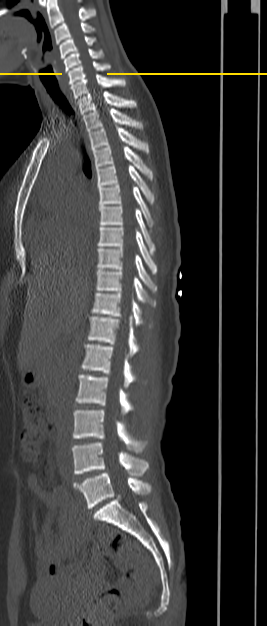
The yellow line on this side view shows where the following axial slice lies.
The line runs through the body of C6.
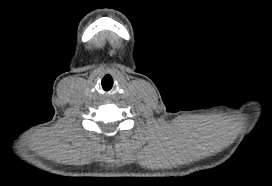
Axial CT, soft-tissue window.
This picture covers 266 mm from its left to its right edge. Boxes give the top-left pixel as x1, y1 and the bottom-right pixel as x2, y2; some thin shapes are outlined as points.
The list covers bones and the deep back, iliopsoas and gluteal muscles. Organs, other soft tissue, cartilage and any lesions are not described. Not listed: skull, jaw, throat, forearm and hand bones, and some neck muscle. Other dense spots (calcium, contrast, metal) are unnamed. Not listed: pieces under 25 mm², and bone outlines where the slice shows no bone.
[{"structure": "C6", "location": "x1=82 y1=104 x2=132 y2=120 and x1=84 y1=124 x2=100 y2=132 and x1=121 y1=124 x2=132 y2=129"}, {"structure": "part of C7", "location": "x1=121 y1=120 x2=132 y2=125 and x1=82 y1=120 x2=94 y2=123"}, {"structure": "left paraspinal muscles (part)", "location": "x1=116 y1=135 x2=138 y2=157"}, {"structure": "right paraspinal muscles (part)", "location": "x1=76 y1=135 x2=101 y2=156"}]